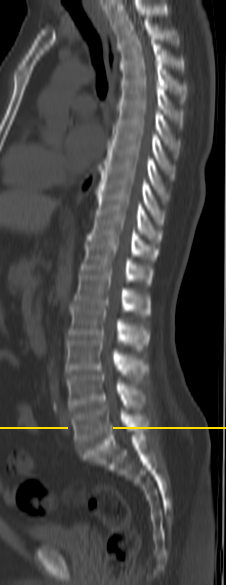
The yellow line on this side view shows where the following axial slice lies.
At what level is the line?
The line runs through the body of L5.
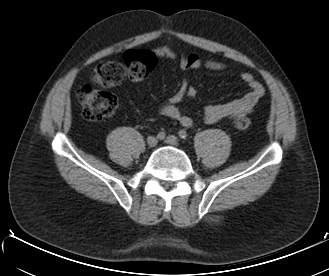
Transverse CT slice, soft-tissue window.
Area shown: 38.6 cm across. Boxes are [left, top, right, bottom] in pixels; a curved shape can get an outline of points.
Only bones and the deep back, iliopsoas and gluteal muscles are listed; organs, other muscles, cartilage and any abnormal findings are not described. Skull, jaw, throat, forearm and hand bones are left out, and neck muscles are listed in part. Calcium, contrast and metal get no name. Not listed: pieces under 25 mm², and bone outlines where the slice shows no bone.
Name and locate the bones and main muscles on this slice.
The L5 vertebra is at [137, 147, 191, 179] and outline 154,185 157,185 165,193 170,193 179,187 188,193 172,196 170,198 170,207 166,209 166,200 162,196 157,193 147,194. Left ilium at outline 273,143 281,150 279,162 225,186 200,217 199,205 210,184 246,170. Right ilium at outline 58,133 65,136 86,163 122,183 131,199 128,211 101,179 53,149 52,143. Sacrum: [195, 181, 204, 190] and [128, 178, 138, 187]. Left deep back muscles: [173, 197, 196, 224]. Right deep back muscles at [133, 191, 162, 221]. The left gluteus medius is at [212, 165, 277, 211]. The right gluteus medius is at outline 57,156 99,180 112,194 113,201 106,202 75,188 57,168 54,161. The left psoas is at [193, 130, 228, 166]. The left iliacus is at outline 254,157 256,157 252,162 241,170 219,178 213,177 215,174 231,166. The right psoas is at [108, 128, 143, 164]. Right iliacus: [85, 155, 114, 173].